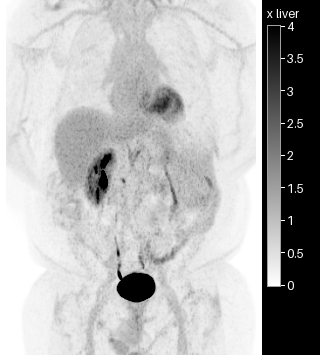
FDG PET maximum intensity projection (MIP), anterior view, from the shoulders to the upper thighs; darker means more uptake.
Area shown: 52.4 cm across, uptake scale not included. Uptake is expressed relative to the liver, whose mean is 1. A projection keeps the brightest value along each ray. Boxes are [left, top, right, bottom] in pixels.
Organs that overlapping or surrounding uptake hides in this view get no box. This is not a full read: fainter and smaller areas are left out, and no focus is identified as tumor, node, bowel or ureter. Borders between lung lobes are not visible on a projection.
The heart is at [107, 69, 187, 123], up to 3.5 x liver. Liver, [55, 108, 164, 193], around 1.3 on the scale as projected. Right kidney, [80, 144, 124, 207], peak above the display maximum of 4 x liver. Left kidney [169, 168, 193, 202]: up to 2.8 x liver. Bladder [116, 271, 156, 308]: peak above the display maximum of 4 x liver.
Further increased uptake at [116, 263, 122, 279] (peak above the display maximum of 4 x liver) lies outside the named organs, though on this projection it may overlap them.